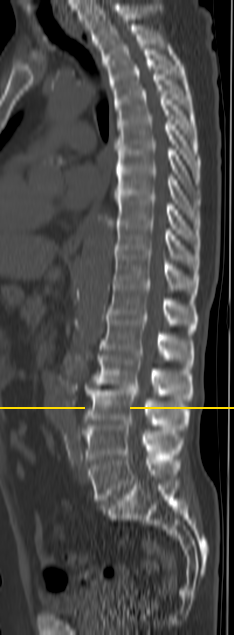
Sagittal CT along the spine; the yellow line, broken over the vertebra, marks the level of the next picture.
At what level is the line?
The line crosses the L3 vertebral body.
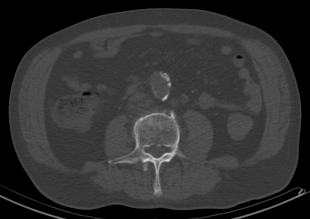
Axial CT, bone window.
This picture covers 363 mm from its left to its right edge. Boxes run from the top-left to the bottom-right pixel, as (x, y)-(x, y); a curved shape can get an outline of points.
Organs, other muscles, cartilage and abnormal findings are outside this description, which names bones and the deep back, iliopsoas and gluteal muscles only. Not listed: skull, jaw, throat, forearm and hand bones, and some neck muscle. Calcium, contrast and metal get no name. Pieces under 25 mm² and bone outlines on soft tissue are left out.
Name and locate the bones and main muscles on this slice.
[{"structure": "L3 vertebra", "location": "outline (171, 112) (179, 132) (176, 146) (183, 156) (174, 155) (169, 161) (163, 161) (159, 165) (160, 194) (156, 194) (153, 187) (156, 170) (151, 161) (113, 164) (109, 161) (123, 157) (135, 148) (133, 129) (138, 119) (152, 113)"}, {"structure": "left deep back muscles", "location": "(163, 164)-(216, 198)"}, {"structure": "right deep back muscles", "location": "(95, 166)-(152, 198)"}, {"structure": "left psoas", "location": "(184, 112)-(210, 155)"}, {"structure": "right psoas", "location": "(105, 117)-(128, 155)"}]